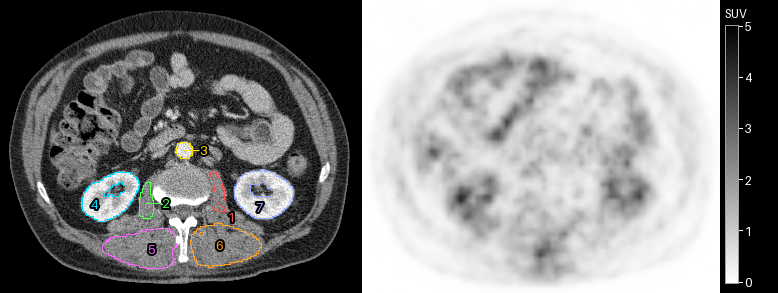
FDG PET/CT, axial view; CT on the left, PET in inverted gray scale on the right.
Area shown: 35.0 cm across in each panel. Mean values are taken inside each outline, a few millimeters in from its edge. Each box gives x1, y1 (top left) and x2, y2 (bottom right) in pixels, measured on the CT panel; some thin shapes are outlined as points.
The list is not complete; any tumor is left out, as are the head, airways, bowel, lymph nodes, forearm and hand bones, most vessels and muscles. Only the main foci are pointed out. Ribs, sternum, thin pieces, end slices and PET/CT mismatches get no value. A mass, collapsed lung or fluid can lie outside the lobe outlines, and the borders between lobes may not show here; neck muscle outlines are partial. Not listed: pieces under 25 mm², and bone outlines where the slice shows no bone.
Abdomen.
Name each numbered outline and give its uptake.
1: left psoas, SUVmean about 0.7
2: right psoas, SUVmean about 0.7
3: aorta, SUVmean about 1.2
4: right kidney, SUVmean about 2.4
5: right deep back muscles, SUVmean about 1.0
6: left deep back muscles, SUVmean about 0.9
7: left kidney, SUVmean about 2.1
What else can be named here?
Liver: x1=51 y1=132 x2=55 y2=142
Inferior vena cava: x1=153 y1=148 x2=165 y2=156
Vertebra: x1=153 y1=188 x2=205 y2=205 and x1=170 y1=217 x2=196 y2=261
Right rib: x1=37 y1=182 x2=48 y2=202
Left rib: x1=320 y1=163 x2=329 y2=181